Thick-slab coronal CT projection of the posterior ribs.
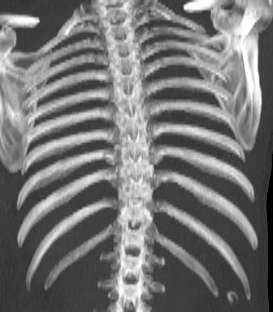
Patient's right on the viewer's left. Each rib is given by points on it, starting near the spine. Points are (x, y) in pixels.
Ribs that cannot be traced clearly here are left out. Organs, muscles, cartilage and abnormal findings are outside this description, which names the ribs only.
Right 1st rib: (85, 15) (67, 25)
Right 2nd rib: (88, 26) (70, 34) (51, 44)
Right 3rd rib: (92, 44) (73, 48) (53, 56)
Right 4th rib: (95, 56) (75, 61) (55, 70)
Right 5th rib: (97, 74) (76, 78) (56, 85)
Right 6th rib: (99, 93) (78, 97) (58, 104)
Right 7th rib: (101, 113) (80, 116) (60, 123)
Right 8th rib: (103, 134) (83, 137) (63, 144)
Right 9th rib: (105, 153) (85, 159) (65, 167)
Right 10th rib: (107, 174) (86, 181) (65, 195)
Right 11th rib: (106, 201) (85, 212) (63, 226)
Right 12th rib: (104, 234) (83, 249) (61, 264)
Left 1st rib: (142, 9) (162, 7)
Left 2nd rib: (145, 18) (187, 23)
Left 3rd rib: (149, 34) (169, 30) (191, 34)
Left 4th rib: (152, 49) (172, 44)
Left 5th rib: (155, 66) (175, 60)
Left 6th rib: (156, 85) (177, 82) (198, 85)
Left 7th rib: (158, 107) (179, 104) (200, 109)
Left 8th rib: (161, 127) (182, 130) (203, 135)
Left 9th rib: (163, 150) (184, 154) (206, 163)
Left 10th rib: (165, 175) (186, 183) (207, 195)
Left 11th rib: (165, 206) (185, 219) (205, 233)
Left 12th rib: (162, 241) (183, 255) (203, 272)